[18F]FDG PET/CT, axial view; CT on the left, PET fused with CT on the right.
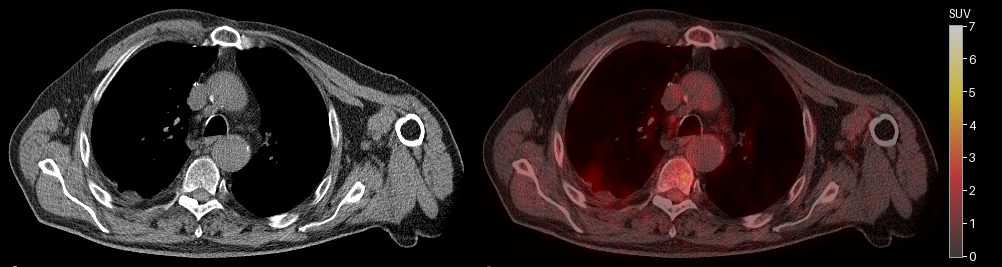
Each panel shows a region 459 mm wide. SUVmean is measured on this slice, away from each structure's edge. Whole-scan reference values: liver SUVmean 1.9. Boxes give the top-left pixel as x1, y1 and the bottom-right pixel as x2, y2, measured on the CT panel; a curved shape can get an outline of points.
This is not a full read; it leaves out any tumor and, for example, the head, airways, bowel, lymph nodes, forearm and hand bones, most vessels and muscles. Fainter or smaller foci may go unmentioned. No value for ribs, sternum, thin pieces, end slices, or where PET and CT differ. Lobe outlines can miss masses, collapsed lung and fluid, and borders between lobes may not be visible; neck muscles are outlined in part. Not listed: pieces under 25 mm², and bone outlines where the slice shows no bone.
The slice passes through the chest.
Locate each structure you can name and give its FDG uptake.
| Structure | Location | Uptake |
|---|---|---|
| lower lobe of the left lung | x1=232 y1=170 x2=302 y2=215 | mean SUV 0.4, well below the liver |
| lower lobe of the right lung | x1=115 y1=166 x2=180 y2=198 | - |
| upper lobe of the left lung | x1=238 y1=50 x2=329 y2=196 | mean SUV 0.3, well below the liver |
| upper lobe of the right lung | x1=92 y1=43 x2=215 y2=181 | mean SUV 0.5, well below the liver |
| aorta | x1=209 y1=73 x2=246 y2=110 and x1=212 y1=136 x2=251 y2=172 | mean SUV 1.1, below the liver |
| left paraspinal muscles | x1=204 y1=213 x2=240 y2=236 | mean SUV 0.7 |
| right paraspinal muscles | x1=158 y1=210 x2=194 y2=235 | mean SUV 0.9 |
| left humerus | x1=396 y1=114 x2=423 y2=146 | mean SUV 0.3 |
| left scapula | outline 357,181 364,187 360,198 352,203 344,203 333,218 329,219 and x1=299 y1=221 x2=326 y2=231 | mean SUV 1.0 |
| right scapula | outline 45,159 56,163 66,189 93,210 106,231 99,227 88,210 66,195 58,178 42,170 39,164 | mean SUV 1.2 |
| sternum | x1=211 y1=26 x2=241 y2=47 | - |
| vertebrae (parts of two levels) | x1=184 y1=157 x2=218 y2=193 and x1=179 y1=196 x2=223 y2=218 and x1=195 y1=227 x2=201 y2=236 | mean SUV 2.1 |
| right ribs | outline 133,50 121,63 98,99 95,99 96,90 102,80 122,56 and x1=81 y1=133 x2=89 y2=167 and x1=90 y1=183 x2=111 y2=207 | - |
| left ribs | x1=329 y1=110 x2=338 y2=145 and x1=313 y1=177 x2=329 y2=202 and x1=222 y1=183 x2=225 y2=191 and x1=269 y1=214 x2=295 y2=227 | - |